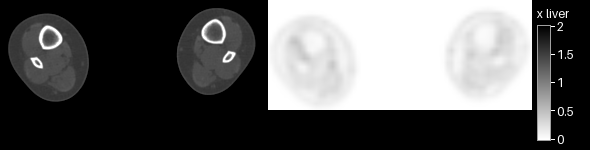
[18F]FDG PET/CT, axial view (bone window); CT on the left, PET in inverted gray scale on the right.
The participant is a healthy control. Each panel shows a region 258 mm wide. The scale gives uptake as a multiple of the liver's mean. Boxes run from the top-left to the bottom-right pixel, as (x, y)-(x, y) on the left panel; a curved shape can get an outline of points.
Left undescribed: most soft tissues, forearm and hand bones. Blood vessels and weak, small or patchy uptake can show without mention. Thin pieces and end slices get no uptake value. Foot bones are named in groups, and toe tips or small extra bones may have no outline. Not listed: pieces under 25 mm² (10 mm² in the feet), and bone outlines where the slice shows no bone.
The slice passes through the lower legs.
| Structure | Location | Uptake |
|---|---|---|
| left fibula | (222, 50)-(235, 63) | - |
| right fibula | (30, 56)-(43, 68) | - |
| left tibia | (201, 18)-(226, 44) | about 0.1 x liver |
| right tibia | (38, 25)-(62, 50) | about 0.1 x liver |